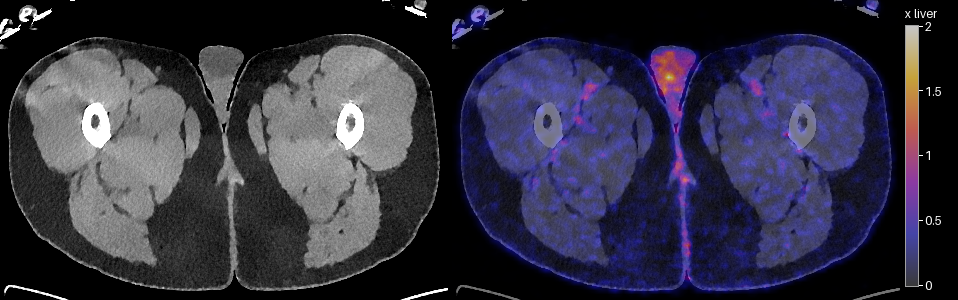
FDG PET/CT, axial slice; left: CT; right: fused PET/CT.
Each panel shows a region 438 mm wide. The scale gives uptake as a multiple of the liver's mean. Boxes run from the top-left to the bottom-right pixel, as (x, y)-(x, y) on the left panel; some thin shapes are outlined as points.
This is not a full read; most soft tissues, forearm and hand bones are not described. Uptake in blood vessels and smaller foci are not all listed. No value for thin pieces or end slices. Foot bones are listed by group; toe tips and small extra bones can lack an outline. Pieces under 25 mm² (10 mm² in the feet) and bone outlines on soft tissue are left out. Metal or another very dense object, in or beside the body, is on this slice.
The slice passes through the thighs.
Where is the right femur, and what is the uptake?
At (82, 102)-(110, 148); mean uptake 0.1 times the liver's.
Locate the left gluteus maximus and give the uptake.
At (316, 190)-(375, 259); mean uptake 0.2 times the liver's.
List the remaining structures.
Right gluteus maximus: (77, 183)-(144, 254); mean uptake 0.2 times the liver's
Left femur: (337, 102)-(365, 148); mean uptake 0.1 times the liver's
A focus of increased uptake lies between the thighs, at (201, 51)-(238, 95); peak over 2 x liver, where the scale ends.